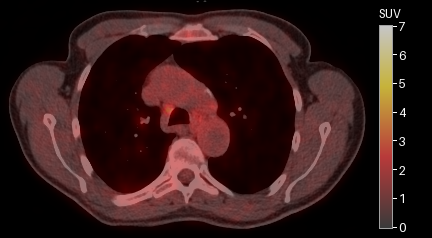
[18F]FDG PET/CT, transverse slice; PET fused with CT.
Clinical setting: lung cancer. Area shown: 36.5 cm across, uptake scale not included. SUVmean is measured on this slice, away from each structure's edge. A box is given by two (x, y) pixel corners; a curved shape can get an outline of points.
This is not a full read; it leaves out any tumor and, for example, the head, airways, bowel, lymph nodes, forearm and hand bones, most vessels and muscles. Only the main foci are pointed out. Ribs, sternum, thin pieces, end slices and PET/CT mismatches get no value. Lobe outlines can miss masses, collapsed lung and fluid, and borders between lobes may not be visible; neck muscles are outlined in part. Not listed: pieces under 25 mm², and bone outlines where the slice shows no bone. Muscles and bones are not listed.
The slice passes through the chest.
[{"structure": "left lower lobe", "location": "(209, 146)-(285, 191)", "uptake": "SUVmean 0.5"}, {"structure": "left upper lobe", "location": "(175, 35)-(294, 158)", "uptake": "SUVmean 0.5"}, {"structure": "right upper lobe", "location": "(79, 35)-(177, 191)", "uptake": "SUVmean 0.6"}, {"structure": "aorta", "location": "(153, 66)-(215, 108) and (196, 117)-(229, 156)", "uptake": "SUVmean 1.5"}]